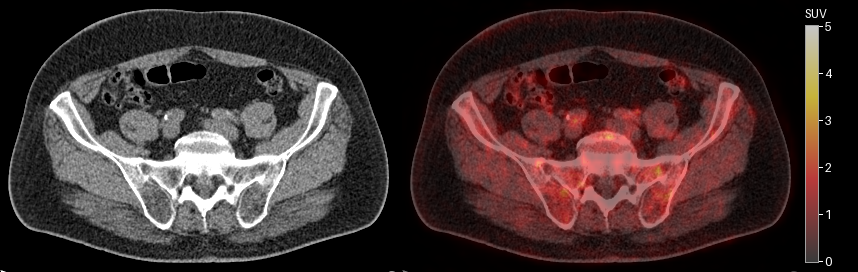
PET/CT with FDG, axial view; CT on the left, PET fused with CT on the right.
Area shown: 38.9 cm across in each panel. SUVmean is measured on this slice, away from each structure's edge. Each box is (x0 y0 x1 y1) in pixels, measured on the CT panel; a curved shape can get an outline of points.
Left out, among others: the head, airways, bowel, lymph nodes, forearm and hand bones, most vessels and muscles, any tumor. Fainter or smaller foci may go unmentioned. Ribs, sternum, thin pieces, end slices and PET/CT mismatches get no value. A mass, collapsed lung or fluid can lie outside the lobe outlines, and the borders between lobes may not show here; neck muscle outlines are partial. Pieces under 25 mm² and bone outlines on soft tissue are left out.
The slice passes through the pelvis.
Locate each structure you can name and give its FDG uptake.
Left iliac artery: (213 108 238 123). The right iliac artery is at (163 108 184 121). Left iliac vein, (203 119 238 140), SUVmean about 1.1. Right iliac vein, (162 121 179 138), SUVmean about 1.2. Left deep back muscles, (211 207 235 232), SUVmean about 0.8. Right deep back muscles, (176 205 199 232), SUVmean about 0.8. The left gluteus maximus is at (257 191 332 237), SUVmean about 0.7. Right gluteus maximus (62 191 152 240): SUVmean about 0.7. Left gluteus medius, (276 107 349 198), SUVmean about 0.8. Right gluteus medius (46 131 130 200): SUVmean about 0.8. The right gluteus minimus is at (62 125 85 149). Left iliacus, outline 308,93 313,94 313,107 306,130 282,149 266,150 263,145 296,118 300,101, SUVmean about 0.8. Left psoas, (240 104 275 136), SUVmean about 0.9. Right iliopsoas (82 111 158 155): SUVmean about 0.9. The left ilium is at outline 320,81 337,89 322,129 289,156 282,177 269,196 265,217 244,228 237,217 241,199 257,185 269,163 267,156 280,155 304,134 315,108, SUVmean about 1.4. Right ilium, outline 65,90 85,128 97,142 117,155 136,158 137,168 167,199 174,212 168,228 158,228 144,215 143,207 120,167 102,152 78,142 51,108 51,101, SUVmean about 1.3. The sacrum is at (137 150 268 221), SUVmean about 1.4. The vertebra is at (178 132 226 143).